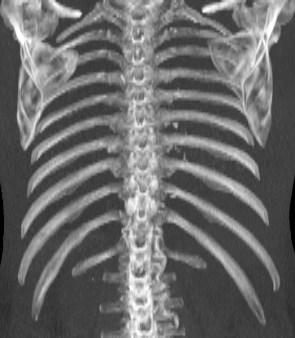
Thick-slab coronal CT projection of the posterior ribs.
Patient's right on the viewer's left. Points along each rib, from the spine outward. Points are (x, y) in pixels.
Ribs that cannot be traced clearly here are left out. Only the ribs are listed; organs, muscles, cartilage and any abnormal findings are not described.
Right 1st rib: (90, 15)
Right 2nd rib: (68, 31)
Right 3rd rib: (110, 38) (89, 36) (68, 46)
Right 4th rib: (109, 54) (89, 57)
Right 5th rib: (110, 77) (89, 79) (69, 87)
Right 6th rib: (111, 98) (91, 101) (70, 110)
Right 7th rib: (112, 120) (92, 122) (71, 130)
Right 8th rib: (114, 143) (93, 146) (72, 155)
Right 9th rib: (114, 163) (93, 169) (72, 183)
Right 10th rib: (114, 187) (93, 196) (72, 210)
Right 11th rib: (113, 214) (92, 224) (70, 241)
Right 12th rib: (112, 252) (91, 260)
Left 1st rib: (169, 11) (190, 10)
Left 2nd rib: (169, 20) (210, 22)
Left 3rd rib: (168, 34) (189, 32) (210, 34)
Left 4th rib: (168, 53) (189, 50) (208, 53)
Left 5th rib: (168, 75) (189, 73) (210, 76)
Left 6th rib: (169, 96) (190, 94) (211, 98)
Left 7th rib: (170, 115) (191, 116) (212, 121)
Left 8th rib: (172, 140) (193, 141) (214, 147)
Left 9th rib: (172, 165) (193, 169) (214, 179)
Left 10th rib: (172, 189) (193, 200) (213, 213)
Left 11th rib: (172, 216) (192, 229) (212, 246)
Left 12th rib: (170, 254) (191, 259)